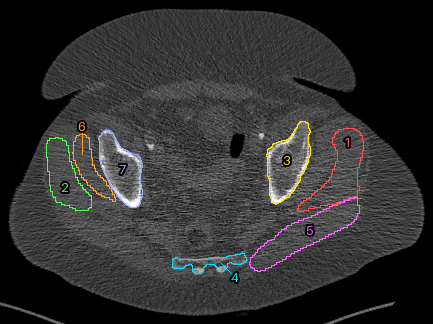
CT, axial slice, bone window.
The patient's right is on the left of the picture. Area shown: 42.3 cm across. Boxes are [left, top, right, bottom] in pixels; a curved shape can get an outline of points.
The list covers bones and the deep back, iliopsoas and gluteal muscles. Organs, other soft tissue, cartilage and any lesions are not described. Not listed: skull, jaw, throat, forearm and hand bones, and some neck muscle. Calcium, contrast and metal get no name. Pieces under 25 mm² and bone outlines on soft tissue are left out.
The slice passes through the pelvis.
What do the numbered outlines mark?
1: left gluteus medius
2: right gluteus medius
3: left ilium and acetabulum
4: sacrum
5: left gluteus maximus
6: right gluteus minimus
7: right ilium
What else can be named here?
Right gluteus maximus: outline 56,203 126,232 156,249 168,262 168,276 153,276 79,238 59,221
Left gluteus minimus: [301, 126, 331, 193]
Left iliopsoas: [267, 106, 317, 140]
Right iliopsoas: [93, 115, 142, 153]